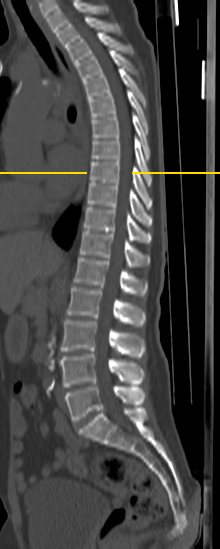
The yellow line on this side view shows where the following axial slice lies.
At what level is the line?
Level: T9.
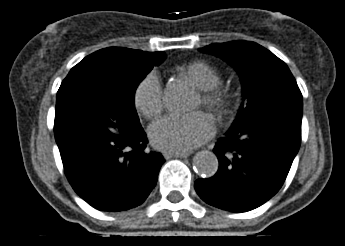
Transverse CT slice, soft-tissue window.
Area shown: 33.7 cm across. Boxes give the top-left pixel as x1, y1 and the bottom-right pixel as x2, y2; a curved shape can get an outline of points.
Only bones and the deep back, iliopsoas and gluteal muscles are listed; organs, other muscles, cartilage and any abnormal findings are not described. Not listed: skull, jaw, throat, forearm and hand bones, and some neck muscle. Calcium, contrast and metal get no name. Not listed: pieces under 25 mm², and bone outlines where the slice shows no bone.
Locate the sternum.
At x1=155 y1=36 x2=193 y2=49.
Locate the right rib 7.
At x1=47 y1=108 x2=54 y2=130.
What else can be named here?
Right rib 6: x1=52 y1=78 x2=60 y2=93
Left rib 9: x1=227 y1=203 x2=270 y2=218
Left rib 7: x1=301 y1=118 x2=307 y2=142
Left rib 5: x1=271 y1=48 x2=288 y2=62
Left rib 8: x1=283 y1=157 x2=297 y2=191
T9: x1=146 y1=160 x2=203 y2=216
Right rib 9: x1=77 y1=198 x2=114 y2=219
Right rib 8: x1=54 y1=146 x2=62 y2=174
Left paraspinal muscles: x1=180 y1=211 x2=217 y2=225
Part of T8: x1=172 y1=212 x2=177 y2=219
Left rib 6: x1=297 y1=78 x2=307 y2=97
Right paraspinal muscles: x1=138 y1=211 x2=171 y2=225
Right rib 5: x1=67 y1=54 x2=82 y2=68